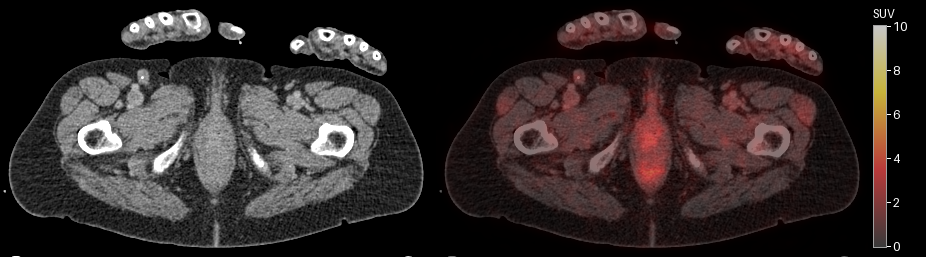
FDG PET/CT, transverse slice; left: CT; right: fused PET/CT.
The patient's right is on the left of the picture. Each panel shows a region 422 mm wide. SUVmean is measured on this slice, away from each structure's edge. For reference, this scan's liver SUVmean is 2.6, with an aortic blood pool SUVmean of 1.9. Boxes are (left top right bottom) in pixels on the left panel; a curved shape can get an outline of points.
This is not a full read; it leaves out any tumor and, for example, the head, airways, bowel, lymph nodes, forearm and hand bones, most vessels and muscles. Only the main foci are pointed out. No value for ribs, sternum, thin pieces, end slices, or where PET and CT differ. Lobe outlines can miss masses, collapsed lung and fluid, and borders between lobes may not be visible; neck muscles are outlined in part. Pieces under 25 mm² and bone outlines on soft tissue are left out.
Pelvis.
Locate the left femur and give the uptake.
At (312 123 353 156); SUVmean 0.9.
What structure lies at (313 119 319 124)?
Left iliopsoas.
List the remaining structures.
Right gluteus maximus: (70 165 186 218); SUVmean 0.6
Right inferior pubic (ischiopubic) ramus and ischium: outline 182,135 181,145 173,161 162,171 154,170 154,160 172,148
Left ischium: (248 149 266 168)
Left gluteus maximus: (248 168 356 218); SUVmean 0.4
Right femur: (78 120 120 154); SUVmean 0.7